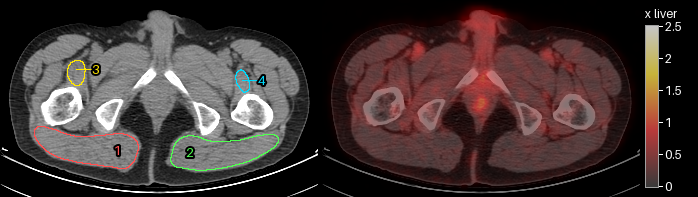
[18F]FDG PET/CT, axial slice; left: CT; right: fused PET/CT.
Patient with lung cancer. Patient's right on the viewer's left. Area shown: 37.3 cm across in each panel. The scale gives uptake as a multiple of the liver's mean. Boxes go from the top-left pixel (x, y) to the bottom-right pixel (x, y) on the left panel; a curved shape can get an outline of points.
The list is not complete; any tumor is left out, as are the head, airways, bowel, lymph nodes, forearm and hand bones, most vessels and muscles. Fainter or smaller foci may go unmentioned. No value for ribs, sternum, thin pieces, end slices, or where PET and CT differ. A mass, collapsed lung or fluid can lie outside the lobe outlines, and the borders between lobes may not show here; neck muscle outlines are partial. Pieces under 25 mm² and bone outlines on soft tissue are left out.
Pelvis.
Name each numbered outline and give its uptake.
1: right gluteus maximus, mean uptake 0.2 times the liver's
2: left gluteus maximus, mean uptake 0.2 times the liver's
3: right iliopsoas, mean uptake 0.3 times the liver's
4: left iliopsoas, mean uptake 0.3 times the liver's
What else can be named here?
Left ischium and pubic bone: outline (166, 70) (170, 70) (178, 78) (191, 100) (204, 104) (218, 114) (218, 122) (209, 133) (201, 133) (195, 109) (165, 76); mean uptake 0.2 times the liver's
Right ischium: (96, 99) to (122, 129); mean uptake 0.3 times the liver's
Right pubic bone: (134, 68) to (155, 88)
Left femur: (232, 93) to (273, 129); mean uptake 0.2 times the liver's
Right femur: (41, 86) to (81, 125); mean uptake 0.2 times the liver's